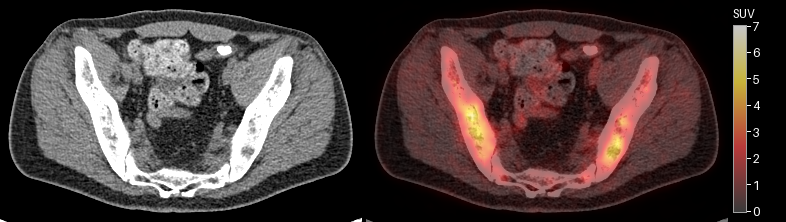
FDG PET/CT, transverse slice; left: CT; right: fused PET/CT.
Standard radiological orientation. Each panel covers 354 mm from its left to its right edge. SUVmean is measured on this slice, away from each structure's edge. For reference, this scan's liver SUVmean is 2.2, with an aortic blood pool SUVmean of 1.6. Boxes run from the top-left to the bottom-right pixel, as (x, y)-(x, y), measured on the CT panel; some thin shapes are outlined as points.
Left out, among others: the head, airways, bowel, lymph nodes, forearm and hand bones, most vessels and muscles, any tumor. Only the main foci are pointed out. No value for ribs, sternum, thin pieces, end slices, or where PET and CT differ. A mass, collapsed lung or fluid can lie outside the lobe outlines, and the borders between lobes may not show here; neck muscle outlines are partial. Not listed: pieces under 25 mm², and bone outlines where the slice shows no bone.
Pelvic level.
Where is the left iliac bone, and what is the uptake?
Outline (282, 57) (292, 59) (289, 95) (270, 120) (264, 141) (250, 166) (239, 178) (231, 181) (234, 136) (246, 108) (259, 95) (277, 60); mean SUV 2.6.
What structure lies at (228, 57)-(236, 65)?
Left iliac artery.
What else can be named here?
Right gluteus medius: outline (45, 53) (53, 54) (58, 89) (95, 137) (98, 146) (86, 146) (64, 130) (48, 124) (37, 113) (32, 83) (37, 62); mean SUV 0.7
Sacrum: (125, 156)-(228, 196); mean SUV 1.4
Right gluteus maximus: outline (37, 122) (45, 123) (90, 153) (127, 182) (130, 190) (114, 189) (49, 155) (37, 136); mean SUV 0.6
Right iliac vein: (131, 68)-(142, 84)
Left iliopsoas muscle: (228, 39)-(290, 101); mean SUV 0.8
Right gluteus minimus: outline (62, 45) (70, 51) (73, 81) (87, 108) (88, 119) (77, 112) (60, 82) (57, 50); mean SUV 0.8
Left iliac vein: (222, 65)-(228, 84)
Right iliac bone: (76, 46)-(128, 173); mean SUV 2.4 away from the focus
Right iliac artery: (131, 62)-(136, 69)
Left gluteus maximus: outline (317, 134) (325, 136) (321, 152) (276, 170) (252, 186) (234, 190) (271, 153); mean SUV 0.6
Right iliopsoas muscle: (77, 33)-(128, 96); mean SUV 0.8
Left gluteus minimus: outline (303, 57) (313, 62) (304, 95) (289, 115) (276, 121) (277, 113) (293, 90) (294, 66); mean SUV 0.8
Left gluteus medius: (273, 62)-(332, 144); mean SUV 0.8
There is a focus of increased uptake in the right iliac bone (SUV up to 5.8 here), at (98, 106)-(118, 143).